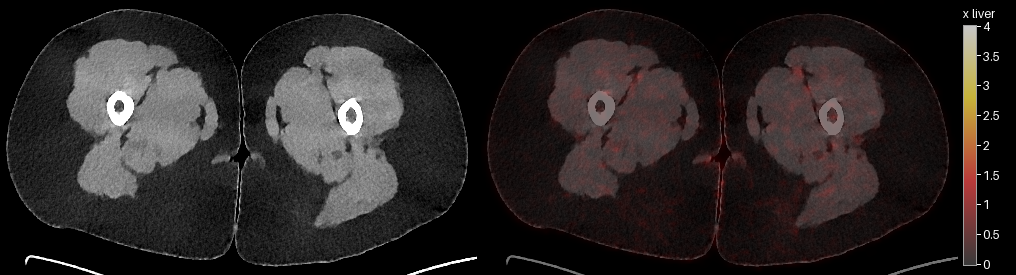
FDG PET/CT, transverse slice; left: CT; right: fused PET/CT.
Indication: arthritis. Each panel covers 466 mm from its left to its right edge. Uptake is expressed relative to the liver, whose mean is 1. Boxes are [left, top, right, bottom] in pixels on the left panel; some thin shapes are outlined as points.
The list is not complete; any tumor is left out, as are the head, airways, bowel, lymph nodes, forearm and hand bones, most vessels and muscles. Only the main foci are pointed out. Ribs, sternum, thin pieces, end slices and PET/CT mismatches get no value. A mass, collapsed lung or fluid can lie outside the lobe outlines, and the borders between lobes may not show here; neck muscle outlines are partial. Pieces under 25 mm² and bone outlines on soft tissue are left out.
Upper thighs.
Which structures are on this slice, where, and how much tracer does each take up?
| Structure | Location |
|---|---|
| left gluteus maximus | [328, 150, 390, 218] |
| right gluteus maximus | [89, 145, 133, 193] |
| left femur | [338, 96, 363, 134] |
| right femur | [106, 89, 132, 125] |